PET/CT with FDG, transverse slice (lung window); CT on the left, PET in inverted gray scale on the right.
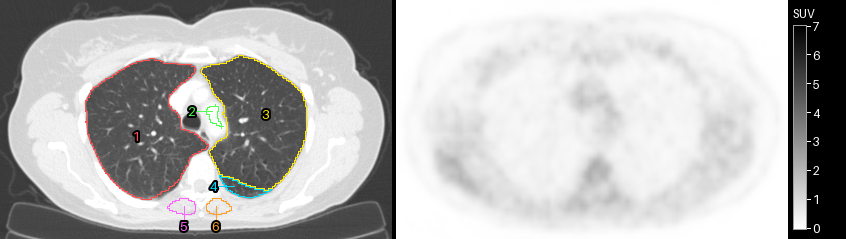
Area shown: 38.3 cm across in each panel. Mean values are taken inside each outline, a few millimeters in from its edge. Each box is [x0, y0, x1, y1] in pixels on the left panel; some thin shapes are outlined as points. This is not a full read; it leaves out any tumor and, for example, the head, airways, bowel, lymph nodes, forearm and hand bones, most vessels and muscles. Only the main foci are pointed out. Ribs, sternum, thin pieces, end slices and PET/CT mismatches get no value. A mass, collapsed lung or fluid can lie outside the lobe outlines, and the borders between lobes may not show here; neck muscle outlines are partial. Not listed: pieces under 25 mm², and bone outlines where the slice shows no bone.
The slice passes through the chest.
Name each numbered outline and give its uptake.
1: right upper lobe, SUVmean about 0.3
2: aorta
3: left upper lobe, SUVmean about 0.3
4: left lower lobe
5: right deep back muscles, SUVmean about 1.5
6: left deep back muscles, SUVmean about 1.2
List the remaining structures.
Right lower lobe: [156, 181, 178, 197]
Left scapula: outline 332,138 343,138 344,141 330,149 328,164 308,183 304,194 311,198 280,211 281,204 295,197 326,163 328,144
Right scapula: outline 51,142 62,142 65,145 70,168 101,198 112,203 115,212 86,202 93,197 91,189 68,169 66,154 61,149 49,147
Sternum: [180, 48, 214, 61]
Vertebra: [189, 155, 214, 183] and [181, 189, 220, 206]; SUVmean about 1.9
Right ribs: [134, 52, 153, 60] and [79, 84, 91, 102] and [79, 115, 86, 142] and outline 96,166 100,167 119,191 135,200 157,204 136,206 124,202 110,190
Left ribs: [238, 47, 266, 63] and [301, 84, 312, 103] and [306, 120, 312, 151]